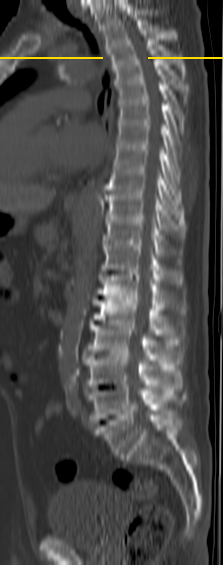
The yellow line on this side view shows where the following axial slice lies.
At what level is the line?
Level: T3.
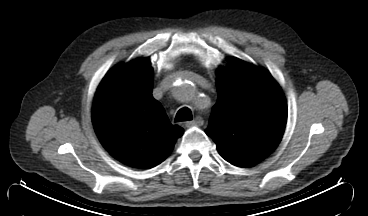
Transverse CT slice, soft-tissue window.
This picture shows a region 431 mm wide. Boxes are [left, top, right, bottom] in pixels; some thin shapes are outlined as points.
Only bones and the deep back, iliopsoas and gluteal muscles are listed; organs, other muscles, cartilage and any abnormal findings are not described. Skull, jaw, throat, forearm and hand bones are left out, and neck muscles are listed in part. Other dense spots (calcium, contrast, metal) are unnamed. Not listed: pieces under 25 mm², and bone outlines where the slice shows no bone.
T3 vertebra at [180, 127, 209, 152] and [187, 163, 204, 187]. Part of T4: [168, 154, 191, 173] and [200, 152, 222, 175]. Left 2nd rib: [233, 49, 254, 62]. Left 3rd rib: [267, 64, 284, 83]. The left 4th rib is at [284, 96, 295, 143] and outline 211,145 214,146 216,153 229,165 240,168 246,173 224,171 211,154. Right 3rd rib: outline 109,60 111,60 111,62 98,81 92,94 88,95 91,81 96,72. Right 4th rib at outline 174,154 166,169 147,177 130,176 114,168 106,159 127,170 144,172 158,166 and [175, 147, 179, 153]. Sternum: [163, 34, 209, 67]. Left scapula at outline 313,124 320,124 323,129 310,137 308,146 291,166 293,177 289,179 276,175 262,184 267,173 288,165 300,155 307,145. Right scapula at outline 66,143 71,145 85,167 103,175 122,176 129,179 133,185 111,181 100,191 95,191 94,175 82,167 72,153 59,152 60,146. The left deep back muscles are at [200, 169, 222, 187]. Right deep back muscles at [164, 169, 190, 187].